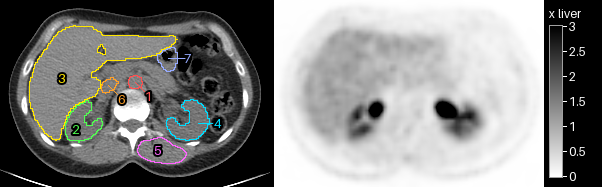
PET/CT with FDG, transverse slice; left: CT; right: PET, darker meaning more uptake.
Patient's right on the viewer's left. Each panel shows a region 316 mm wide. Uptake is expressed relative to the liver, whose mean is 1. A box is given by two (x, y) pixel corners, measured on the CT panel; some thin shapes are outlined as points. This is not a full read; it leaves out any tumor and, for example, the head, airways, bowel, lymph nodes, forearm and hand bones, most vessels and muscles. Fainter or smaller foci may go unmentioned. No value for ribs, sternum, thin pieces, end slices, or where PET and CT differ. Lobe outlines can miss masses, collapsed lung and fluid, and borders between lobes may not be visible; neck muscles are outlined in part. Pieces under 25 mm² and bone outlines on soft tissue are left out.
Abdomen.
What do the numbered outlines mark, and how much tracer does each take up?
1: aorta
2: right kidney, mean uptake 1.7 times the liver's
3: liver, here 1.0 times the whole liver's mean
4: left kidney, mean uptake 1.8 times the liver's
5: left deep back muscles, mean uptake 0.4 times the liver's
6: inferior vena cava
7: stomach, mean uptake 0.7 times the liver's
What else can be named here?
Pancreas: outline (121, 62) (156, 64) (169, 73) (177, 89) (173, 92) (161, 89) (141, 66) (131, 67) (119, 78) (111, 76) (111, 68); mean uptake 0.8 times the liver's
Right deep back muscles: (77, 139)-(128, 162); mean uptake 0.5 times the liver's
Vertebra: (114, 91)-(148, 121) and outline (142, 127) (160, 133) (160, 135) (140, 135) (135, 140) (132, 150) (130, 140) (119, 132) (115, 133) (121, 128) (134, 133)
Right ribs: (23, 61)-(32, 75) and (22, 98)-(26, 114) and (41, 134)-(52, 145) and (71, 144)-(80, 146)
Left ribs: (236, 62)-(244, 75) and (243, 91)-(247, 106) and (219, 130)-(231, 141) and (186, 142)-(197, 145)
Increased uptake in or close to the left kidney lies at (161, 100)-(200, 131); peak over 3 x liver, where the scale ends. Increased uptake in or close to the right kidney lies at (78, 107)-(87, 120), (80, 125)-(94, 134) and (94, 101)-(109, 118); highest among them: peak over 3 x liver, where the scale ends.